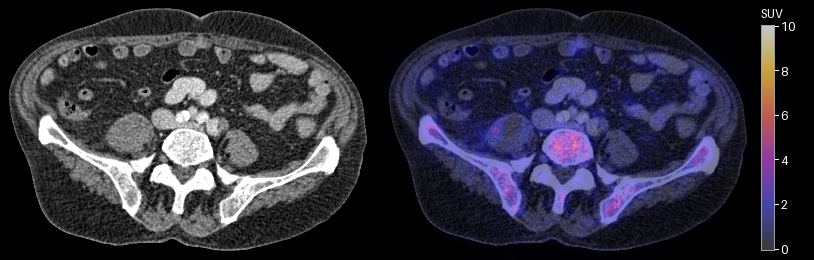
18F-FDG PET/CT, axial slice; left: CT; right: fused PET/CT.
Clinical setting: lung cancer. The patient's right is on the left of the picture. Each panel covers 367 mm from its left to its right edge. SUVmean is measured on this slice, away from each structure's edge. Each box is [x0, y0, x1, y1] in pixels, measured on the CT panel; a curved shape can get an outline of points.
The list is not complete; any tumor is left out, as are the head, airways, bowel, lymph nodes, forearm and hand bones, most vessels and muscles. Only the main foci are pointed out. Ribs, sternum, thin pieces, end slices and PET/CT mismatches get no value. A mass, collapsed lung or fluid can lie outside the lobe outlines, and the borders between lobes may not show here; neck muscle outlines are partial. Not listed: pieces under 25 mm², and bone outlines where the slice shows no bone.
Pelvic level.
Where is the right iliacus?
At [73, 139, 103, 153].
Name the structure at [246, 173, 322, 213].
Left gluteus medius, SUVmean 0.6.
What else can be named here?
Right ilium: outline 46,114 81,150 129,166 129,175 140,191 139,207 134,216 124,209 115,183 100,167 57,142 40,141 38,126; SUVmean 2.7
Left iliacus: [255, 173, 265, 175]
Sacrum: [130, 159, 148, 172] and [221, 171, 236, 182]
Left common iliac artery: [197, 111, 209, 122]
Right common iliac vein: [154, 113, 174, 129]
Right gluteus medius: outline 53,148 79,157 105,174 116,188 116,199 106,198 75,178 55,158; SUVmean 0.9
Vertebra: [163, 130, 211, 165] and outline 164,170 168,170 180,185 200,174 208,189 189,190 183,197 182,212 177,212 174,210 174,188 155,181; SUVmean 3.5
Left iliopsoas: [274, 159, 302, 172]
Left ilium: outline 324,136 333,137 339,151 333,172 318,170 269,187 250,199 234,221 223,226 221,200 234,192 243,177 280,177 297,170 311,158; SUVmean 2.5
Right deep back muscles: [141, 185, 171, 229]; SUVmean 0.6
Right psoas: [106, 114, 153, 152]; SUVmean 1.3
Right common iliac artery: [175, 111, 189, 122]
Left common iliac vein: [175, 120, 202, 130]
Left deep back muscles: [184, 194, 216, 235]; SUVmean 0.7
Left psoas: [226, 131, 256, 164]; SUVmean 0.8